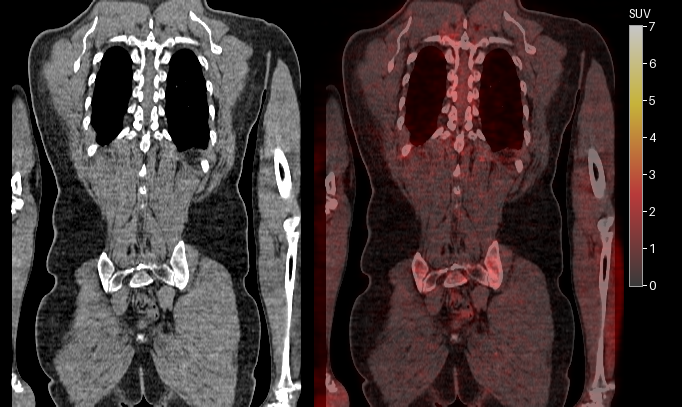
[18F]FDG PET/CT, coronal slice; CT on the left, PET fused with CT on the right.
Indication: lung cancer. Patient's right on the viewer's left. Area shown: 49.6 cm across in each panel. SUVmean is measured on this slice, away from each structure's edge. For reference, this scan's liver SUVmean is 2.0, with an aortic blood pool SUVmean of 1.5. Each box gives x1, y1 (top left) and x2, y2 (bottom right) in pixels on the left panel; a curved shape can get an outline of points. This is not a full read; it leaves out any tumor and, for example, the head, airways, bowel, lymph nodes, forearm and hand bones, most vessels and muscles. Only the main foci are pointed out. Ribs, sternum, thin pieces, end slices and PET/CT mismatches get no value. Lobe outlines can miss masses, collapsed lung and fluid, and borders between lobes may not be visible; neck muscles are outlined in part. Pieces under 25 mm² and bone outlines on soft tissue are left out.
The plane lies in the back part of the trunk.
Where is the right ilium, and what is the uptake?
At x1=98 y1=251 x2=113 y2=290; SUVmean 1.4.
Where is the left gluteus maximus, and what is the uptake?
At x1=153 y1=259 x2=236 y2=406; SUVmean 0.6.
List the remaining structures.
Left scapula: outline 191,11 208,28 210,32 210,40 221,49 219,53 212,52 209,34 207,33 206,28 197,20 192,20 190,16
Right ribs: x1=110 y1=36 x2=127 y2=40 and x1=131 y1=51 x2=139 y2=63 and x1=93 y1=53 x2=101 y2=65 and x1=133 y1=69 x2=139 y2=80 and x1=88 y1=75 x2=94 y2=85 and x1=132 y1=86 x2=137 y2=97 and x1=85 y1=98 x2=90 y2=110 and x1=128 y1=105 x2=135 y2=113 and x1=84 y1=116 x2=89 y2=128 and x1=118 y1=128 x2=128 y2=138 and x1=88 y1=144 x2=95 y2=155
Vertebrae (parts of 10 levels): x1=149 y1=21 x2=151 y2=27 and x1=147 y1=32 x2=153 y2=42 and x1=129 y1=38 x2=172 y2=52 and x1=140 y1=53 x2=144 y2=72 and x1=155 y1=53 x2=158 y2=68 and x1=139 y1=75 x2=142 y2=87 and x1=154 y1=77 x2=158 y2=87 and x1=138 y1=92 x2=142 y2=100 and x1=153 y1=92 x2=158 y2=102 and x1=133 y1=107 x2=142 y2=130 and x1=151 y1=107 x2=156 y2=130 and x1=127 y1=131 x2=135 y2=138 and x1=154 y1=131 x2=161 y2=140 and x1=140 y1=133 x2=149 y2=151 and x1=139 y1=165 x2=145 y2=175 and x1=139 y1=186 x2=145 y2=192; SUVmean 1.4
Left lower lobe: x1=165 y1=49 x2=208 y2=149; SUVmean 0.6, well below the liver
Right lower lobe: x1=91 y1=47 x2=131 y2=142; SUVmean 0.6, well below the liver
Right scapula: outline 95,19 95,25 91,33 88,33 84,39 84,52 79,58 78,68 74,70 74,62 83,50 84,36 92,27
Left ribs: x1=175 y1=38 x2=196 y2=44 and x1=160 y1=53 x2=169 y2=63 and x1=199 y1=56 x2=206 y2=68 and x1=159 y1=69 x2=165 y2=80 and x1=206 y1=81 x2=211 y2=93 and x1=159 y1=88 x2=164 y2=98 and x1=209 y1=105 x2=213 y2=119 and x1=158 y1=105 x2=163 y2=115 and x1=162 y1=129 x2=170 y2=140 and x1=211 y1=131 x2=215 y2=143 and x1=202 y1=159 x2=207 y2=172
Left deep back muscles: x1=145 y1=143 x2=191 y2=263 and x1=154 y1=21 x2=174 y2=42; SUVmean 0.7
Left humerus: x1=274 y1=148 x2=290 y2=200 and x1=283 y1=216 x2=298 y2=232; SUVmean 0.4
Left ilium: x1=170 y1=240 x2=188 y2=288; SUVmean 1.7
Right gluteus maximus: x1=63 y1=259 x2=131 y2=402; SUVmean 0.5
Sacrum and coccyx: outline 140,263 146,266 148,264 150,266 152,264 156,266 165,264 172,272 172,284 165,282 163,278 157,277 149,267 140,267 136,271 133,269 124,275 120,279 119,288 110,292 109,281 114,274 127,268 134,268 and x1=129 y1=272 x2=152 y2=286 and x1=138 y1=334 x2=142 y2=340; SUVmean 1.1
Right deep back muscles: x1=90 y1=141 x2=141 y2=267 and x1=127 y1=19 x2=147 y2=40; SUVmean 0.7
Right humerus: x1=11 y1=171 x2=22 y2=211; SUVmean 0.7
Left gluteus medius: x1=188 y1=246 x2=200 y2=263